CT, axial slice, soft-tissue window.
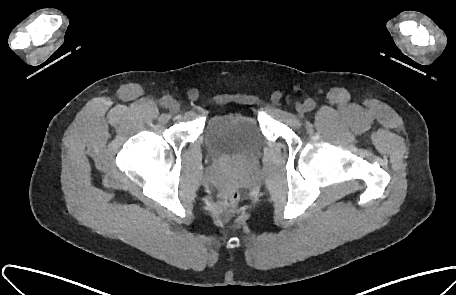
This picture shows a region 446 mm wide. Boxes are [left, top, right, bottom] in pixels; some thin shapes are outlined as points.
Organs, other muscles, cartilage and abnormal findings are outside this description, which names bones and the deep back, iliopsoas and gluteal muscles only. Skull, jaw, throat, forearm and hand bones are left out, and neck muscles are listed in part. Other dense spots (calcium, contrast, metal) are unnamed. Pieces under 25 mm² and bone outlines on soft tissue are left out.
Pelvic level.
Left acetabulum, superior pubic ramus and ischium at outline 258,108 300,137 294,167 318,184 314,203 295,218 284,216 289,201 285,169 289,145 283,136 269,140 261,132 255,117. The right acetabulum, superior pubic ramus and ischium are at outline 201,116 206,116 202,132 180,151 177,198 183,216 178,216 144,195 143,187 171,171 175,164 175,151 164,140 163,131. Coccyx or lowest sacrum at [229, 237, 238, 247]. Left femur at [299, 142, 389, 203]. The right femur is at [115, 131, 171, 186]. Left gluteus maximus at [249, 197, 397, 267]. The right gluteus maximus is at outline 71,180 84,192 106,202 140,209 181,231 207,240 213,248 213,259 204,267 183,267 131,242 89,227 69,207 68,185. Right gluteus medius: [63, 134, 99, 194]. Right gluteus minimus: outline 94,152 100,155 103,165 116,184 104,181 95,170 92,161. Left iliopsoas muscle at [315, 108, 356, 147]. Right iliopsoas muscle: [128, 98, 159, 122].